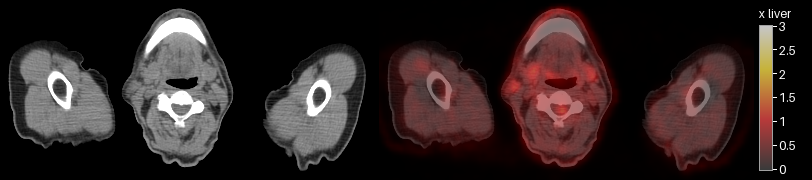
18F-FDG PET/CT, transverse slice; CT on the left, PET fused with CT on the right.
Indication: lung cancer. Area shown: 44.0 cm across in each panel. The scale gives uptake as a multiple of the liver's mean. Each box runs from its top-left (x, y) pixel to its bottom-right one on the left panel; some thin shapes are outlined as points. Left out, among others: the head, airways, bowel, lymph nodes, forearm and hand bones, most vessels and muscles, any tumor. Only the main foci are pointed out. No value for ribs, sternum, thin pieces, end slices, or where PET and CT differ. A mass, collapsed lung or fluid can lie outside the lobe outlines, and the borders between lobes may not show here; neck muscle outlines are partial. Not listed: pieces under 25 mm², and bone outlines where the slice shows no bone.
Level of the middle cervical spine.
| Structure | Location | Uptake |
|---|---|---|
| left humerus | (307, 79) to (330, 115) | mean uptake 0.3 times the liver's |
| right humerus | (48, 71) to (71, 108) | mean uptake 0.4 times the liver's |
| cervical vertebrae (parts of two levels) | outline (180, 91) (188, 94) (191, 101) (182, 104) (172, 102) (169, 105) (176, 115) (185, 115) (192, 106) (202, 108) (186, 117) (183, 126) (176, 124) (168, 112) (159, 108) (158, 97) (163, 93) (169, 99) and (193, 102) to (202, 107) | - |